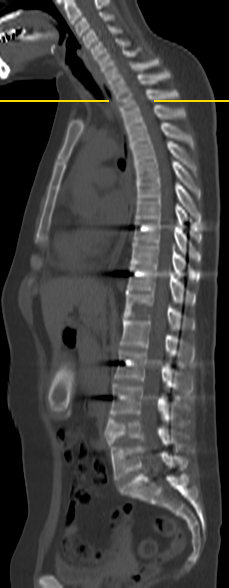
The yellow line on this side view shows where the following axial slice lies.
The line crosses the T2 vertebral body.
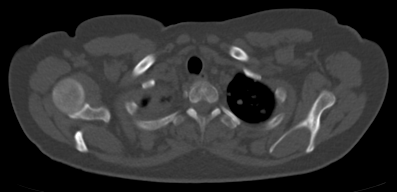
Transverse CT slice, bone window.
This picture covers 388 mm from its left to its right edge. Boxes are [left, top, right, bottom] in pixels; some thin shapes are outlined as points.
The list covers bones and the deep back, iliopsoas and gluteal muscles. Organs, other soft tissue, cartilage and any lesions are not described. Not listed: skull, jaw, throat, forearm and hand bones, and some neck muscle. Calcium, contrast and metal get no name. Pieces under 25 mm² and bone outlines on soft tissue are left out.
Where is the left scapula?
Outline 322,90 331,92 335,101 320,115 320,128 312,150 306,151 309,131 300,127 286,135 270,153 270,147 302,120.
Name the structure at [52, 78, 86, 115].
Right humerus.
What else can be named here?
Part of T3: [222, 116, 235, 127] and [174, 116, 182, 124] and [211, 108, 219, 113]
T2 vertebra: [190, 82, 218, 102] and [186, 111, 216, 135]
Right deep back muscles: [171, 120, 198, 144]
Right scapula: [69, 102, 109, 121] and [73, 130, 87, 151]
Right 2nd rib: [126, 102, 136, 115]
Left deep back muscles: [206, 122, 233, 145]
Left clavicle: [229, 46, 249, 62]
Left 1st rib: [243, 69, 261, 79]
Right clavicle: [132, 54, 155, 78]
Left 3rd rib: [220, 106, 240, 124] and [265, 114, 282, 128]
Left 2nd rib: [276, 89, 284, 102]
Right 3rd rib: [137, 115, 171, 128]
Right 1st rib: [142, 80, 155, 88]